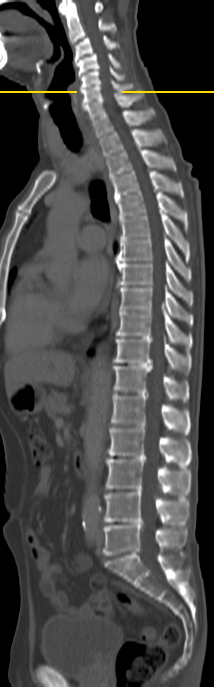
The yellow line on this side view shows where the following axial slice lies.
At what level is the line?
The line crosses the C6 vertebral body.
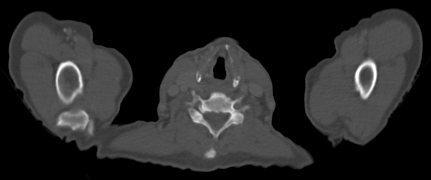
CT, axial slice, bone window.
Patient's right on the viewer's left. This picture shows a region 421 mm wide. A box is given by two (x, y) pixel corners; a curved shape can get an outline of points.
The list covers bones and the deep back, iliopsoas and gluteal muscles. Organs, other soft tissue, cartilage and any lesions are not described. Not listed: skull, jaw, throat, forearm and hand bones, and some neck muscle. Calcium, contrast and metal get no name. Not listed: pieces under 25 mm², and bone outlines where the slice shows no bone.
Structures:
- C6: outline (193, 92) (203, 100) (214, 93) (232, 100) (240, 97) (233, 108) (248, 107) (240, 112) (242, 122) (230, 124) (215, 137) (205, 125) (193, 121) (205, 120) (218, 129) (231, 115) (227, 111) (201, 112) (200, 100) (188, 104) (194, 98)
- Part of C7: (189, 107)-(202, 119) and (206, 150)-(214, 157)
- Right clavicle: (87, 119)-(93, 133)
- Left humerus: (354, 58)-(376, 100)
- Right humerus: (55, 60)-(83, 106)
- Right scapula: (55, 107)-(88, 129)
- Left paraspinal muscles (part): (222, 130)-(242, 149)
- Right paraspinal muscles (part): (178, 127)-(205, 148)